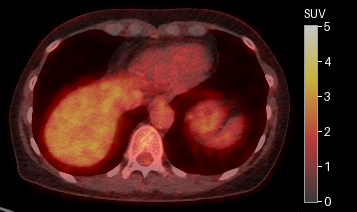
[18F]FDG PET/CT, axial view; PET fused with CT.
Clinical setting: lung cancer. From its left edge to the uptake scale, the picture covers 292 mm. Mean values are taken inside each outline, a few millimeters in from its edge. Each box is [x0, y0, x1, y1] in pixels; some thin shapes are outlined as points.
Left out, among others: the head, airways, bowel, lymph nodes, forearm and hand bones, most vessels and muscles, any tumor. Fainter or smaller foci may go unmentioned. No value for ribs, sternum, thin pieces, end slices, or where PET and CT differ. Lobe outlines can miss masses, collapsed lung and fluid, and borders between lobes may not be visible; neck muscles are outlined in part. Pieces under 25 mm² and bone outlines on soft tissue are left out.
Level of the lung bases and upper abdomen.
| Structure | Location | Uptake |
|---|---|---|
| liver | [46, 79, 127, 165] | SUVmean 2.6 |
| left lower lobe | [163, 70, 267, 174] | SUVmean 0.5, well below the liver |
| right lower lobe | outline 76,44 101,46 110,51 101,74 63,94 45,118 41,139 54,160 71,167 101,163 113,148 119,119 137,107 142,106 147,112 146,117 130,130 118,163 98,174 62,171 46,159 34,139 33,104 37,78 54,49 | SUVmean 0.4, well below the liver |
| right middle lobe | [57, 30, 121, 49] | - |
| left upper lobe | [213, 30, 261, 75] | SUVmean 0.3, well below the liver |
| spleen | [205, 118, 239, 145] | - |
| stomach | [194, 104, 222, 129] | - |
| myocardium | [175, 46, 214, 88] | - |
| left ventricle | [193, 52, 207, 69] | - |
| right ventricle | [135, 42, 195, 80] | SUVmean 1.3, below the liver |
| aorta | [150, 106, 173, 128] | SUVmean 2.0, below the liver |
| inferior vena cava | [117, 90, 142, 109] | SUVmean 2.2, below the liver |
| left deep back muscles | [148, 175, 203, 192] | SUVmean 0.8 |
| right deep back muscles | [99, 174, 141, 190] | SUVmean 0.8 |
| vertebra | [122, 126, 166, 177] | SUVmean 2.1 |
| right ribs | [46, 41, 57, 52] and [30, 77, 36, 89] and [28, 109, 32, 122] and [31, 139, 38, 153] and [107, 167, 118, 176] and [60, 173, 75, 182] | - |
| left ribs | [244, 38, 254, 49] and [266, 75, 272, 86] and [266, 107, 270, 118] and [255, 136, 264, 151] and [173, 168, 185, 176] and [220, 169, 236, 179] | - |